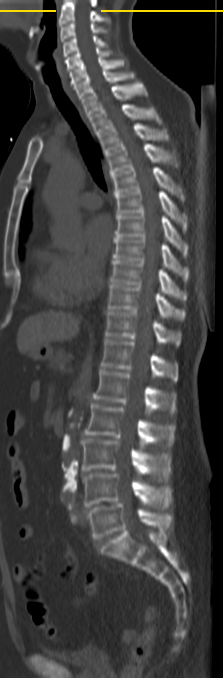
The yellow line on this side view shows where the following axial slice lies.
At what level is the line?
The slice is at C2.
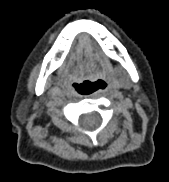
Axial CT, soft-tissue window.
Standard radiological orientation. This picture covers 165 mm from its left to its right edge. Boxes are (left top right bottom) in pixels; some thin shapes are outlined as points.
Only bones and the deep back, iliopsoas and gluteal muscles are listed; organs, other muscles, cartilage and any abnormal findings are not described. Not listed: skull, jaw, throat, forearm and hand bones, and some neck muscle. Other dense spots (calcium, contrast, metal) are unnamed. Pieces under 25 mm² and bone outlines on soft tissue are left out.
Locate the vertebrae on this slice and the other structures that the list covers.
C2 vertebra at (64 97 110 127) and (87 131 97 143).